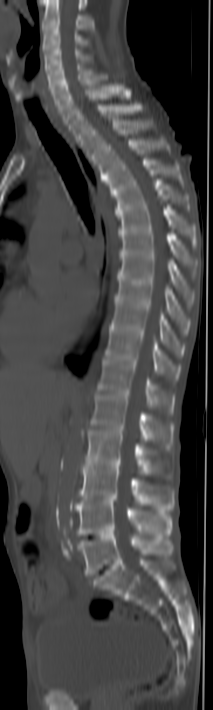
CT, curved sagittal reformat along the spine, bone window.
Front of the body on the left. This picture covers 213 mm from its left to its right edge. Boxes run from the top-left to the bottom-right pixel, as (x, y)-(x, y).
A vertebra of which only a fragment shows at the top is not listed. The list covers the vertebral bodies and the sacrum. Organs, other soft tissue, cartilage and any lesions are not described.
Vertebral levels from the top down:
- C2: (42, 0)-(59, 29) (cut by the top edge)
- C3: (43, 30)-(60, 49)
- C4: (44, 50)-(61, 66)
- C5: (47, 68)-(65, 85)
- C6: (54, 85)-(69, 100)
- C7: (60, 103)-(77, 120)
- T1: (73, 118)-(90, 136)
- T2: (82, 134)-(105, 155)
- T3: (97, 150)-(118, 174)
- T4: (105, 168)-(132, 190)
- T5: (116, 188)-(143, 209)
- T6: (121, 208)-(150, 229)
- T7: (123, 230)-(153, 254)
- T8: (122, 255)-(153, 274)
- T9: (118, 280)-(152, 304)
- T10: (112, 305)-(148, 329)
- T11: (108, 333)-(142, 359)
- T12: (99, 365)-(134, 394)
- L1: (92, 395)-(127, 424)
- L2: (87, 430)-(122, 464)
- L3: (82, 470)-(117, 496)
- L4: (80, 500)-(114, 534)
- L5: (82, 535)-(118, 574)
- Sacrum and coccyx: (94, 560)-(194, 694)